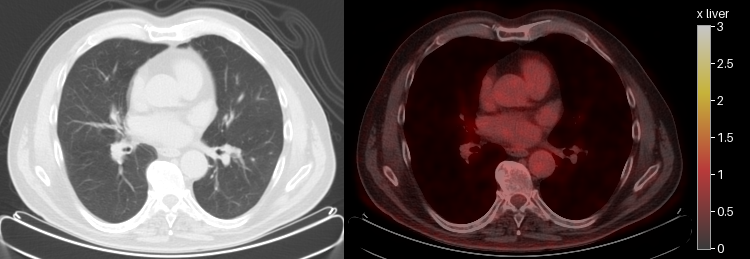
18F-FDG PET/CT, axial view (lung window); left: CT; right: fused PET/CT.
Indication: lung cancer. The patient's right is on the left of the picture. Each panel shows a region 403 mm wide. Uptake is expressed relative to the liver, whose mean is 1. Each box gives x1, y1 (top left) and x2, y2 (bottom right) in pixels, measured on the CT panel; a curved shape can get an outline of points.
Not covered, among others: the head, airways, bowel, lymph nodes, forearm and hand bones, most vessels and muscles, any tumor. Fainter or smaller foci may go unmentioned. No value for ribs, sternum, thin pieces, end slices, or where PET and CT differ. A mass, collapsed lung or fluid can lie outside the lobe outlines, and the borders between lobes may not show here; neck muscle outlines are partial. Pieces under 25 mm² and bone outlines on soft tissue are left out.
Thoracic level.
The left lower lobe is at x1=193 y1=119 x2=283 y2=218 and x1=203 y1=141 x2=219 y2=146, mean uptake 0.2 times the liver's. Right lower lobe, x1=64 y1=141 x2=156 y2=222, mean uptake 0.2 times the liver's. Right middle lobe x1=57 y1=44 x2=168 y2=152: mean uptake 0.2 times the liver's. Left upper lobe x1=178 y1=35 x2=282 y2=145: mean uptake 0.2 times the liver's. Right upper lobe: x1=73 y1=39 x2=151 y2=68. Left atrium, x1=144 y1=114 x2=185 y2=142, mean uptake 0.7 times the liver's. Right atrium x1=129 y1=71 x2=145 y2=105: mean uptake 0.6 times the liver's. Aorta, x1=146 y1=76 x2=178 y2=107 and x1=180 y1=150 x2=207 y2=177, mean uptake 0.7 times the liver's. Junction of the right ventricular outflow tract and the main pulmonary artery, x1=172 y1=59 x2=201 y2=98, mean uptake 0.7 times the liver's. The left deep back muscles are at x1=175 y1=215 x2=205 y2=233, mean uptake 0.2 times the liver's. Right deep back muscles x1=140 y1=215 x2=165 y2=235: mean uptake 0.2 times the liver's. The left scapula is at outline 306,165 310,166 307,173 286,191 285,188 288,183 299,170. The right scapula is at x1=36 y1=166 x2=50 y2=185. Sternum at x1=148 y1=26 x2=181 y2=40. Vertebrae (parts of two levels) at outline 162,163 175,166 181,175 181,182 168,170 158,180 159,188 176,192 182,187 182,200 197,219 182,208 172,210 179,201 172,192 161,198 167,210 159,208 147,216 157,201 149,171 and x1=166 y1=213 x2=175 y2=225. The right ribs are at x1=77 y1=44 x2=90 y2=54 and x1=57 y1=69 x2=64 y2=88 and x1=50 y1=106 x2=56 y2=124 and x1=55 y1=143 x2=62 y2=166 and outline 150,191 154,200 141,222 123,231 99,229 82,213 103,224 124,223 141,211 148,201. Left ribs: x1=240 y1=41 x2=264 y2=63 and x1=279 y1=90 x2=286 y2=107 and x1=284 y1=122 x2=291 y2=140 and x1=272 y1=159 x2=283 y2=186 and outline 188,192 206,214 220,220 245,217 245,222 234,227 219,227 207,223 186,201 185,195.